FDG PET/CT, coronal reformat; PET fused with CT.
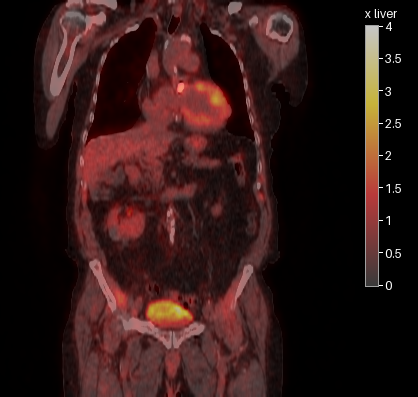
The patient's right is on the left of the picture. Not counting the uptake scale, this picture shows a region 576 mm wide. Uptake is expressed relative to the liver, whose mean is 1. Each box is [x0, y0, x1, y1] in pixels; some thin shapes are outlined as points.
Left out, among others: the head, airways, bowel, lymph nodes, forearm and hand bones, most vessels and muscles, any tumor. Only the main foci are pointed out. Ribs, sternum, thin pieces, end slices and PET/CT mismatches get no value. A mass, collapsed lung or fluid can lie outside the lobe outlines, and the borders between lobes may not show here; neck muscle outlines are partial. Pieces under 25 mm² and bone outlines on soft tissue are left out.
The plane lies in the middle of the trunk.
Structures:
Urinary bladder: [146, 300, 191, 327]; peak uptake 3.5 times the liver's mean
Gallbladder: [98, 169, 119, 183]; mean uptake 0.5 times the liver's
Left kidney: [211, 203, 221, 215]
Right kidney: [108, 209, 144, 243]; mean uptake 1.0 times the liver's
Liver: outline 130,128 145,128 146,131 152,131 153,134 171,131 172,134 180,134 180,137 175,137 161,155 135,152 129,158 120,158 119,162 110,165 108,171 100,171 96,181 98,199 91,199 85,168 86,144 92,138 109,138 110,134 121,134 122,131 129,131 and [102, 188, 108, 193] and [102, 197, 107, 199]; mean uptake on this slice 1.0 times the whole liver's mean
Right lower lobe: outline 132,116 136,116 136,118 131,127 126,127 125,130 113,130 112,133 99,133 98,137 89,137 88,140 89,134 93,134 94,131 108,128 113,122 120,122 121,119 131,119
Right middle lobe: [89, 78, 138, 133]; mean uptake 0.3 times the liver's
Left upper lobe: outline 203,25 208,28 210,34 214,34 215,38 221,38 237,59 252,137 247,137 246,133 233,133 232,130 229,130 228,122 233,112 233,106 225,96 225,91 222,90 220,84 210,74 208,53 206,52 205,38 203,37; mean uptake 0.2 times the liver's
Right upper lobe: [100, 19, 155, 80]; mean uptake 0.3 times the liver's
Pancreas: [143, 163, 162, 190] and [185, 156, 219, 168]; mean uptake 0.7 times the liver's
Stomach: [184, 134, 207, 152]; mean uptake 1.0 times the liver's
Myocardium: outline 192,81 212,81 219,88 230,109 230,115 224,127 220,127 219,130 212,130 211,133 202,133 201,130 190,130 189,127 185,127 181,121 181,109 183,115 194,125 216,125 225,112 224,106 214,90 211,90 210,87 190,87; mean uptake 1.1 times the liver's
Left atrium: [157, 88, 183, 105]
Right atrium: [142, 100, 169, 121]; mean uptake 0.8 times the liver's
Left ventricle: [181, 88, 224, 124]; mean uptake 1.2 times the liver's
Aorta: [162, 38, 189, 80] and [167, 209, 174, 240]; mean uptake 0.7 times the liver's
Left iliac or femoral artery: [206, 300, 211, 308]
Right iliac artery: [135, 297, 140, 302]
Left external iliac or femoral vein: [202, 306, 208, 318]
Right iliac or femoral vein: [135, 300, 142, 312]
Inferior vena cava: [143, 119, 165, 133]; mean uptake 0.8 times the liver's
Portal and splenic vein: [135, 153, 164, 165] and [183, 163, 188, 165]
Pulmonary artery: [178, 53, 197, 71]; mean uptake 0.8 times the liver's
Right gluteus medius: [81, 284, 91, 308]
Left gluteus minimus: [244, 281, 252, 308]
Right gluteus minimus: [92, 275, 101, 308]
Left iliopsoas: [211, 272, 241, 352]; mean uptake 0.8 times the liver's
Right iliopsoas: [105, 275, 134, 315] and [105, 334, 118, 352]; mean uptake 1.1 times the liver's
Left pubic bone: [173, 325, 202, 349]; mean uptake 0.6 times the liver's
Left ilium: outline 244,266 251,266 251,268 252,269 252,271 251,272 251,274 250,274 249,275 249,277 248,277 247,278 247,280 246,280 245,281 245,283 244,283 243,284 243,287 242,288 242,290 241,290 240,291 240,293 239,294 239,296 236,296 235,297 235,305 234,305 233,306 233,308 232,308 232,306 231,305 231,303 232,303 233,302 233,300 234,300 235,299 235,297 236,296 236,294 237,293 237,291 238,291 239,290 239,284 240,284 241,283 241,281 242,280 242,275 243,275 244,274
Right acetabulum and pubic bone: outline 130,319 137,319 138,322 150,322 154,328 159,328 160,331 169,331 169,349 158,337 154,337 153,333 142,333 141,330 136,330 135,327 124,327 124,322 127,325; mean uptake 0.7 times the liver's
Right ilium: outline 94,259 98,259 102,277 107,284 109,293 112,294 115,300 113,312 108,305 107,297 100,287 98,278 89,265 89,263 94,262; mean uptake 0.7 times the liver's
Left clavicle: [228, 3, 240, 15]
Right clavicle: [86, 0, 115, 8]
Left humerus: [266, 16, 292, 43]; mean uptake 0.3 times the liver's
Right humerus: [50, 13, 88, 96]; mean uptake 0.5 times the liver's
Left scapula: [250, 19, 257, 24]
Right scapula: [67, 0, 104, 27]; mean uptake 0.6 times the liver's
Right ribs: [126, 25, 137, 33] and [110, 38, 117, 46] and [101, 53, 105, 65] and [96, 75, 99, 83] and [93, 94, 96, 102] and [89, 113, 93, 121] and [83, 131, 87, 143] and [80, 156, 82, 165] and [81, 181, 85, 187]
Left ribs: [211, 31, 220, 37] and [230, 44, 235, 52] and [239, 63, 243, 71] and [244, 78, 246, 90] and [246, 97, 249, 108] and [249, 116, 252, 124] and [254, 131, 259, 143] and [258, 163, 260, 174]
On PET there is increased uptake at [148, 300, 191, 318], in or next to the urinary bladder (peak uptake 3.5 times the liver's mean).